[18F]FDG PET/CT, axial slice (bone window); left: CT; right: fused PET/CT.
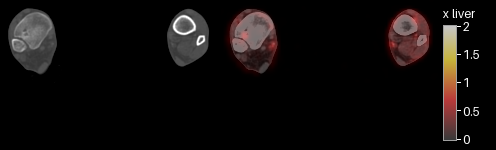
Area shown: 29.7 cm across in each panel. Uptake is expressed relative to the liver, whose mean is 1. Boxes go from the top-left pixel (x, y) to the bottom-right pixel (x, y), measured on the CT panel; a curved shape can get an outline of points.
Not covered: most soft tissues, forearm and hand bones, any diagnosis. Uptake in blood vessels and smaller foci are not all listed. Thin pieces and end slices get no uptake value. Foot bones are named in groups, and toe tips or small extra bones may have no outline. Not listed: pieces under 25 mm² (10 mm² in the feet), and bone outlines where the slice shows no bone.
The slice passes through the lower legs.
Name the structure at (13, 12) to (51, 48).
Right tibia, mean uptake 0.1 times the liver's.
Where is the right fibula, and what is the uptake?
At (11, 38) to (26, 51); mean uptake 0.1 times the liver's.
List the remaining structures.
Left tibia: (172, 15) to (196, 35); mean uptake 0.1 times the liver's
Left fibula: (196, 35) to (205, 45)